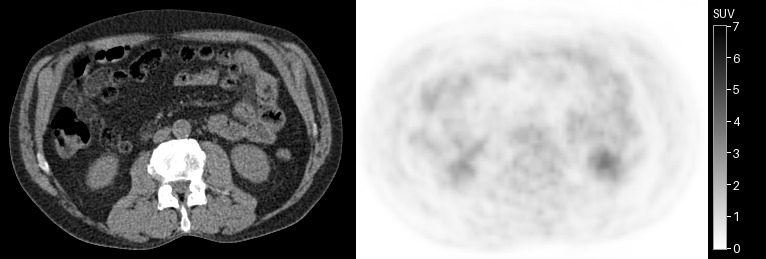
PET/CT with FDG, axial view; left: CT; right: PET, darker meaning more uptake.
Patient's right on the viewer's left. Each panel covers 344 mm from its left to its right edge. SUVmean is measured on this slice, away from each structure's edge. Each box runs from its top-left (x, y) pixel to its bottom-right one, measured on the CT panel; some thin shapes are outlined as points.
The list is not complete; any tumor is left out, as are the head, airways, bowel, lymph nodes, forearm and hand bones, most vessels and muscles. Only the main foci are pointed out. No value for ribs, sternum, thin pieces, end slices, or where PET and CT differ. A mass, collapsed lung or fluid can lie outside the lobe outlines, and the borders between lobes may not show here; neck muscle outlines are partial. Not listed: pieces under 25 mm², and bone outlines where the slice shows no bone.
The slice passes through the abdomen.
Outlined structures:
- Left kidney: (231, 144) to (269, 182); SUVmean 2.7
- Right kidney: (88, 155) to (117, 188); SUVmean 2.1
- Aorta: (171, 120) to (190, 137); SUVmean 1.6
- Inferior vena cava: (153, 127) to (169, 142)
- Left deep back muscles: (193, 195) to (251, 231); SUVmean 0.6
- Right deep back muscles: (111, 201) to (177, 237); SUVmean 0.7
- Left psoas: (204, 143) to (230, 185); SUVmean 0.8
- Right psoas: (131, 154) to (150, 193); SUVmean 0.9
- Vertebrae (parts of two levels): (148, 140) to (206, 203) and (158, 184) to (170, 208) and (188, 194) to (200, 203) and (165, 195) to (177, 206) and (181, 209) to (189, 230); SUVmean 1.5
- Right rib: (39, 160) to (47, 171)